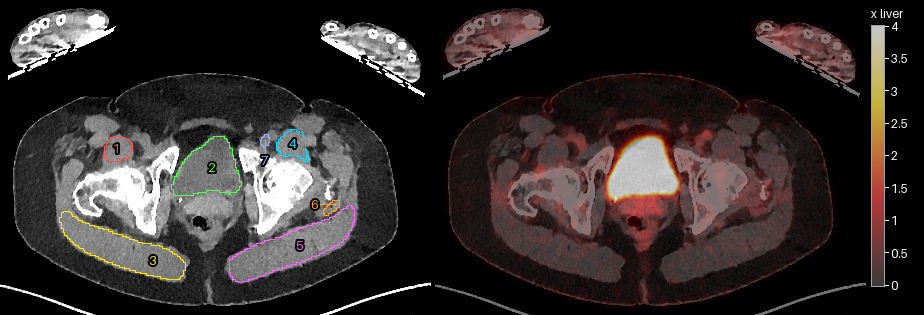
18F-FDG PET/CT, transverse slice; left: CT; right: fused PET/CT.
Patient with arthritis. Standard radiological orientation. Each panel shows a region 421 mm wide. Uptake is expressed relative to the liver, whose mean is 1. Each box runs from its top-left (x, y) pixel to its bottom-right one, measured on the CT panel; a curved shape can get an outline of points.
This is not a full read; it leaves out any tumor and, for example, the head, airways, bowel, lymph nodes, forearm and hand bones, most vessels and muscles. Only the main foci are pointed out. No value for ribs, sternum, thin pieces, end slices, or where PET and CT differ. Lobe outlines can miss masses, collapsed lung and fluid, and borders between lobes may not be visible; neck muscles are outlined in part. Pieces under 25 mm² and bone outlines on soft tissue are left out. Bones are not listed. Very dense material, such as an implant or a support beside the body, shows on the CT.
Pelvis.
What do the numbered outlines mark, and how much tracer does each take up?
1: right iliopsoas, mean uptake 0.2 times the liver's
2: urinary bladder, peak above 4 times the liver's mean, the top of the scale
3: right gluteus maximus, mean uptake 0.2 times the liver's
4: left iliopsoas, mean uptake 0.2 times the liver's
5: left gluteus maximus, mean uptake 0.2 times the liver's
6: left gluteus medius
7: left femoral vein
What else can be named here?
Left femoral artery: (269, 131) to (277, 139)
Right femoral artery: (132, 134) to (140, 141)
Right femoral vein: (140, 136) to (149, 147)